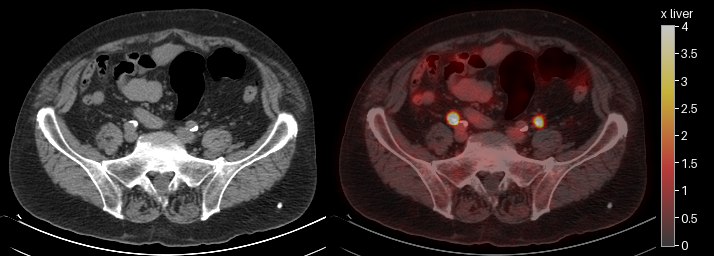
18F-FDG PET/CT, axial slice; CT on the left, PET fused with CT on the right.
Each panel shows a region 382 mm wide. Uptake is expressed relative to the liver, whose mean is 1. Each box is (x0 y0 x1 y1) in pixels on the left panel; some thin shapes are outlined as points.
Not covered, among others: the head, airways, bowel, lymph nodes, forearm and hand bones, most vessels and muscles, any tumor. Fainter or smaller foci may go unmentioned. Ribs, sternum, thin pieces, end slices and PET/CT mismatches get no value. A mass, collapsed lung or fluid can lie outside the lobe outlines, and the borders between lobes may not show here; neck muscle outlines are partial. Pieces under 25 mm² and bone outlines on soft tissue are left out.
Pelvis.
| Structure | Location | Uptake |
|---|---|---|
| left iliac artery | (186 120 197 131) | - |
| right iliac artery | (124 120 136 130) | - |
| left iliac vein | (176 127 194 142) | - |
| right iliac vein | (125 130 136 141) | - |
| left deep back muscles | (169 193 198 222) | mean uptake 0.3 times the liver's |
| right deep back muscles | (124 193 157 221) | mean uptake 0.3 times the liver's |
| left gluteus medius | (224 147 291 206) | mean uptake 0.3 times the liver's |
| right gluteus medius | outline 38,136 90,180 97,191 97,201 89,201 73,194 52,178 39,157 36,146 | mean uptake 0.3 times the liver's |
| left iliopsoas | (202 125 271 160) | mean uptake 0.2 times the liver's |
| right psoas | (97 125 121 151) | mean uptake 0.3 times the liver's |
| right iliacus | outline 62,126 80,144 97,150 101,156 94,159 77,151 66,140 62,133 | - |
| left ilium | outline 280,114 290,115 294,119 297,129 295,136 279,149 241,168 225,187 219,209 202,219 203,192 216,173 219,161 239,161 255,152 267,140 | mean uptake 0.4 times the liver's |
| right ilium | outline 46,108 52,108 59,131 68,146 82,157 98,162 119,190 121,218 103,208 101,194 88,173 44,135 37,115 | mean uptake 0.5 times the liver's |
| sacrum | (102 142 218 193) | mean uptake 0.5 times the liver's |
There is increased uptake outside the named organs at (117 111 129 124) and (203 116 213 127) (highest among them: peak above 4 times the liver's mean, the top of the scale).